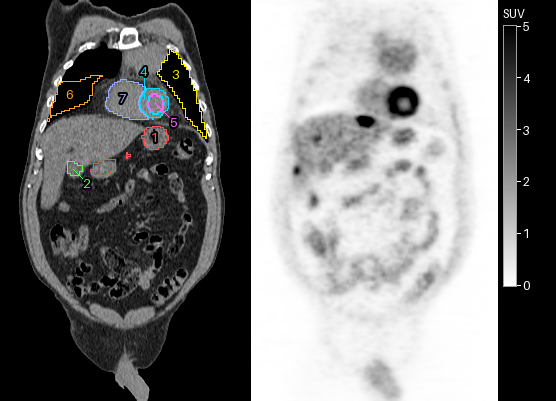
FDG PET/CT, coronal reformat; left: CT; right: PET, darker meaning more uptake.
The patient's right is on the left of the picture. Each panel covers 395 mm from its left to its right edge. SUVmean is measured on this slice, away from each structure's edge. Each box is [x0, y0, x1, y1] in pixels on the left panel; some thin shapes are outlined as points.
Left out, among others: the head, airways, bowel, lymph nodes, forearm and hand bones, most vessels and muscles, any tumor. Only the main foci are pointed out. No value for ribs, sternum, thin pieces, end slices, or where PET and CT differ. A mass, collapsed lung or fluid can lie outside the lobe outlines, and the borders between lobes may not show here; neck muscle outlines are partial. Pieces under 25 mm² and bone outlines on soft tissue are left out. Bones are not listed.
The plane lies in the front part of the trunk.
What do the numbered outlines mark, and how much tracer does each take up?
1: stomach, SUVmean about 2.1
2: gallbladder, SUVmean about 2.1
3: left upper lobe, SUVmean about 0.5
4: myocardium, over SUV 5, where the scale ends
5: left ventricle, SUVmean about 3.1
6: right middle lobe, SUVmean about 0.3
7: right ventricle, SUVmean about 2.1
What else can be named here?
Liver: [40, 114, 145, 205]; SUVmean about 1.9
Right upper lobe: [62, 45, 120, 80]; SUVmean about 0.5
A focus of increased uptake lies in the chest, left of the midline, at [131, 52, 150, 65]; peak SUV 3.0 in this picture.